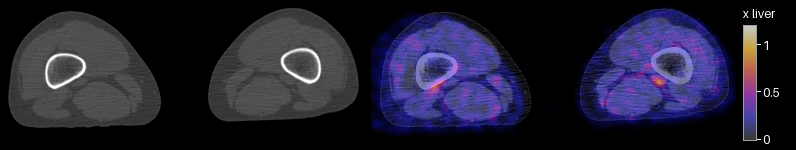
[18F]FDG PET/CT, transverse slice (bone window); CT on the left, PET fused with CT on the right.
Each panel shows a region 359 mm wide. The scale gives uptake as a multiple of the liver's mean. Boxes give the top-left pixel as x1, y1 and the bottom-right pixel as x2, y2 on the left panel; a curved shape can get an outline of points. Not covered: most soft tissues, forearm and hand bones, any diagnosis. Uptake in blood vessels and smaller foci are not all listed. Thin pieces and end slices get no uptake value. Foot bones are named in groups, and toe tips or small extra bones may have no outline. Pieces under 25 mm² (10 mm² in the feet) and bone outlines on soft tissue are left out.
Thigh level.
Left femur x1=280 y1=47 x2=321 y2=84: mean uptake 0.1 times the liver's. Right femur, x1=44 y1=52 x2=86 y2=89, mean uptake 0.2 times the liver's.